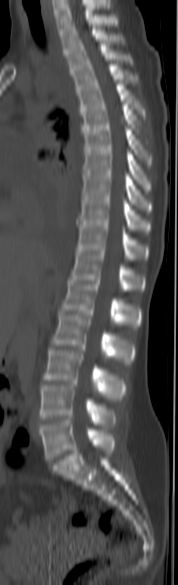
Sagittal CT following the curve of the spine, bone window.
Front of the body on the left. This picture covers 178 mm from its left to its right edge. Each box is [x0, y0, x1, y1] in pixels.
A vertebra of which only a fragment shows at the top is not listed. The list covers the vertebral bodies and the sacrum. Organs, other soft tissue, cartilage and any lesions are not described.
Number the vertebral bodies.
Vertebral bodies, top to bottom:
- C7: [53, 0, 68, 10] (only partly shown)
- T1: [56, 15, 73, 30]
- T2: [62, 30, 79, 49]
- T3: [68, 50, 87, 69]
- T4: [74, 68, 95, 89]
- T5: [78, 89, 102, 109]
- T6: [82, 105, 107, 129]
- T7: [84, 130, 110, 149]
- T8: [85, 150, 111, 171]
- T9: [83, 175, 110, 195]
- T10: [80, 200, 109, 224]
- T11: [78, 225, 107, 249]
- T12: [71, 255, 102, 279]
- L1: [63, 284, 96, 314]
- L2: [53, 315, 89, 344]
- L3: [46, 350, 81, 379]
- L4: [41, 385, 74, 414]
- L5: [40, 420, 75, 456]
- Sacrum and coccyx: [53, 450, 154, 574]